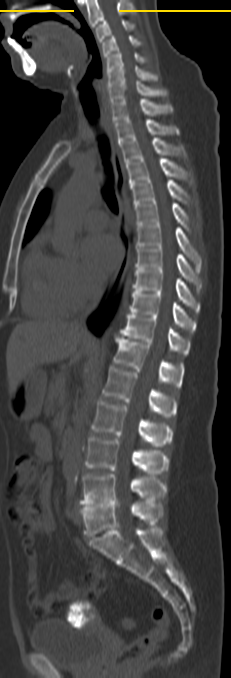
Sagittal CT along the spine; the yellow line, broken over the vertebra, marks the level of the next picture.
The slice is at C2.
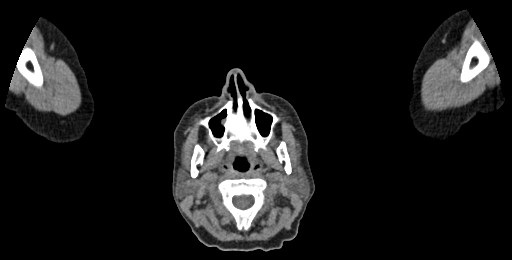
Axial CT, soft-tissue window.
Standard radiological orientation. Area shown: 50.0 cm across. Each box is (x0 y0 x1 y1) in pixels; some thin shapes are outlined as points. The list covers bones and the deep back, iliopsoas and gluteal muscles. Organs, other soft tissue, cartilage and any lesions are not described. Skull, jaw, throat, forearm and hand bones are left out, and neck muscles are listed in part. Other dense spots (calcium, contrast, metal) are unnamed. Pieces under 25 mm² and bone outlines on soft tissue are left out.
C2 vertebra at (220 179 265 229). The left humerus is at (461 40 489 81). The right humerus is at (17 48 42 85).